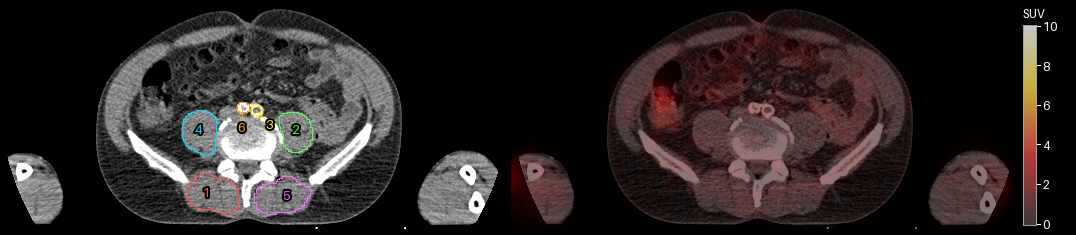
FDG PET/CT, axial view; CT on the left, PET fused with CT on the right.
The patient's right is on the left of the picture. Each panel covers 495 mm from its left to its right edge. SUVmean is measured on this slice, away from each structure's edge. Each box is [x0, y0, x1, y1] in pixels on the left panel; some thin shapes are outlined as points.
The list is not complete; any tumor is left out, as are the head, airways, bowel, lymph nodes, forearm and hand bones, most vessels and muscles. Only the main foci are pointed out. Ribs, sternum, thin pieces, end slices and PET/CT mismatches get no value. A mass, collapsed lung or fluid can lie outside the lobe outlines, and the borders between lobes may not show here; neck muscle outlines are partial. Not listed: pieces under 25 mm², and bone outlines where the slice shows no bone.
Lower abdomen, at the iliac crests.
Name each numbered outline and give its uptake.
1: right deep back muscles, SUVmean 0.8
2: left psoas, SUVmean 0.6
3: left common iliac artery
4: right psoas, SUVmean 0.8
5: left deep back muscles, SUVmean 0.8
6: right common iliac artery
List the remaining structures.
Left ilium: outline 367,122 372,126 366,143 335,174 311,185 310,176 338,155; SUVmean 1.0
Right ilium: outline 128,129 157,155 175,164 189,182 179,182 162,169 150,165 150,161 131,145; SUVmean 1.0
Vertebrae (parts of two levels): [262, 118, 278, 131] and [220, 121, 226, 129] and [222, 136, 275, 158] and [217, 159, 233, 172] and [260, 161, 276, 175] and [222, 170, 236, 180] and outline 260,170 273,178 272,180 262,178 258,182 251,183 249,205 245,206 242,197 243,181 250,181